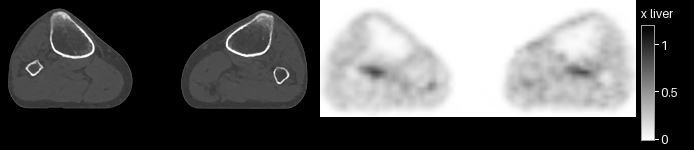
18F-FDG PET/CT, axial view (bone window); left: CT; right: PET, darker meaning more uptake.
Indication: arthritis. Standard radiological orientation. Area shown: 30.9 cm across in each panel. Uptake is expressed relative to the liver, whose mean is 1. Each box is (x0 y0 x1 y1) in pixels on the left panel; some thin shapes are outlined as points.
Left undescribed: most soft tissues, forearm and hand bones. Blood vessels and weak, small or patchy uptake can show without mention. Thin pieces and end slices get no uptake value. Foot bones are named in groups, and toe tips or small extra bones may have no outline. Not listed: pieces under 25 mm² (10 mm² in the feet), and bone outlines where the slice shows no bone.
The slice passes through the lower legs.
Structures:
Left fibula: (273 66 289 84)
Right fibula: (25 59 42 75)
Left tibia: (226 13 274 56); about 0.1 x liver
Right tibia: (49 11 94 58); about 0.1 x liver